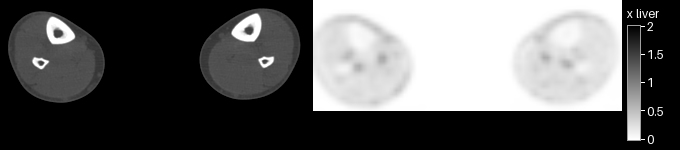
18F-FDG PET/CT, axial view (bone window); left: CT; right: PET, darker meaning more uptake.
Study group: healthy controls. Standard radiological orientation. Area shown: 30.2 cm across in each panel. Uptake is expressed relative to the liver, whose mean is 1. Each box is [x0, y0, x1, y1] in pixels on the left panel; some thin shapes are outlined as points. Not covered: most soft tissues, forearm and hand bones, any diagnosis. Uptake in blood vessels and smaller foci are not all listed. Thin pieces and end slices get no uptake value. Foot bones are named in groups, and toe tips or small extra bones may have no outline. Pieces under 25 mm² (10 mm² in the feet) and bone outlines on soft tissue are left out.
The slice passes through the lower legs.
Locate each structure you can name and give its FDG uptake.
The left fibula is at [258, 55, 274, 68]. Right fibula: [32, 56, 48, 69]. Left tibia, [231, 13, 262, 42], mean uptake 0.1 times the liver's. The right tibia is at [45, 16, 75, 45], mean uptake 0.3 times the liver's.